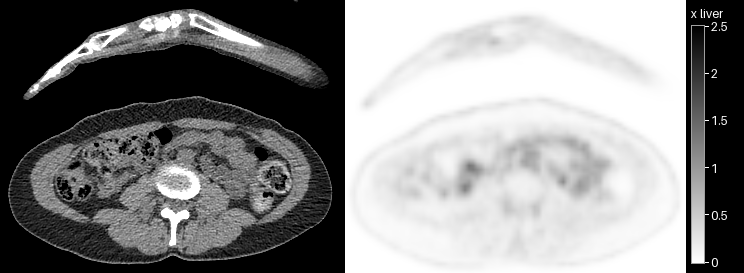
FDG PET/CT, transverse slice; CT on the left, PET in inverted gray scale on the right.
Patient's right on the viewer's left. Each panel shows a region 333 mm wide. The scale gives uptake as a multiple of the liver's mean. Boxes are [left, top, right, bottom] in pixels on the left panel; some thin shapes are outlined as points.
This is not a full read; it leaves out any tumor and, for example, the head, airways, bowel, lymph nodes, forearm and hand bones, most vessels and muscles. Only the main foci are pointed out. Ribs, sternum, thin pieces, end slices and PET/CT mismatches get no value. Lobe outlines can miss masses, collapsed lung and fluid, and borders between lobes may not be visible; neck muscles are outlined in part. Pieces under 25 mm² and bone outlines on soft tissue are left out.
Abdomen.
Anatomy and uptake:
- Aorta: [177, 148, 194, 164]
- Left deep back muscles: [179, 218, 237, 251]; mean uptake 0.2 times the liver's
- Right deep back muscles: [111, 215, 169, 251]; mean uptake 0.2 times the liver's
- Left psoas: [201, 180, 227, 210]; mean uptake 0.2 times the liver's
- Right psoas: [121, 175, 154, 206]; mean uptake 0.2 times the liver's
- Vertebra: outline 190,174 197,178 200,186 194,196 181,199 180,197 167,196 159,190 158,186 166,187 168,191 187,191 193,183 and outline 165,207 173,214 182,211 187,212 187,217 182,217 175,226 174,243 170,243 171,220 161,214